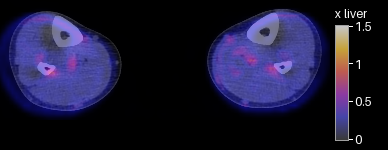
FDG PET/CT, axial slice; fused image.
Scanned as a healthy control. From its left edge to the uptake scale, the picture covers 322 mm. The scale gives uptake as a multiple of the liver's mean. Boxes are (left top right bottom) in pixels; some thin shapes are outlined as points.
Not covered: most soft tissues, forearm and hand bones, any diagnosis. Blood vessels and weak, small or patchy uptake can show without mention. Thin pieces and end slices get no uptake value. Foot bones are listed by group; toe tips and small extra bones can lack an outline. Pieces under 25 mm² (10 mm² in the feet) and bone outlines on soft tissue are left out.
The slice passes through the lower legs.
Anatomy and uptake:
Left fibula: (274 61 291 73)
Right fibula: (37 62 54 75)
Left tibia: (247 13 279 45); mean uptake 0.2 times the liver's
Right tibia: (51 16 82 47); mean uptake 0.2 times the liver's